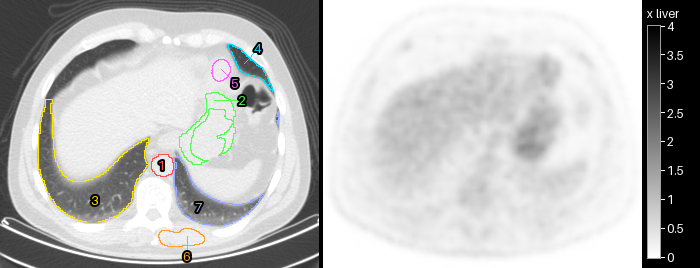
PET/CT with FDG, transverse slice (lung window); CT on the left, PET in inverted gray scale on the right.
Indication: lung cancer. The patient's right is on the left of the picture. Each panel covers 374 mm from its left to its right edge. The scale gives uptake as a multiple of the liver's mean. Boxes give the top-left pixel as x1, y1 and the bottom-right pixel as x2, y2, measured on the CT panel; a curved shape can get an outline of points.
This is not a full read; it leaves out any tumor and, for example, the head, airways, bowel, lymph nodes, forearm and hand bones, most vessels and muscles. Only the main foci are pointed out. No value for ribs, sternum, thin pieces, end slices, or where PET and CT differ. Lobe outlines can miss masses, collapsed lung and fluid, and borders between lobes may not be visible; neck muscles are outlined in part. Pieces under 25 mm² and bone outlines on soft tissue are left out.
Level of the lung bases and upper abdomen.
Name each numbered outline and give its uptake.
1: aorta, about 0.7 x liver
2: stomach with its contents
3: lower lobe of the right lung, about 0.4 x liver
4: upper lobe of the left lung
5: heart muscle
6: left paraspinal muscles, about 0.3 x liver
7: lower lobe of the left lung, about 0.4 x liver
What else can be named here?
Liver: x1=56 y1=61 x2=194 y2=173; mean uptake on this slice 0.9 times the whole liver's mean
Middle lobe of the right lung: outline 115,39 130,39 136,45 110,59 97,61 91,68 77,74 68,86 52,98 46,98 56,76 74,57; about 0.1 x liver
Spleen: x1=191 y1=160 x2=260 y2=198; about 0.6 x liver
IVC: x1=128 y1=122 x2=148 y2=137
Right paraspinal muscles: x1=105 y1=228 x2=149 y2=243; about 0.3 x liver
Vertebra: x1=124 y1=178 x2=171 y2=230; about 0.8 x liver
Right ribs: x1=42 y1=75 x2=53 y2=95 and x1=32 y1=125 x2=37 y2=148 and x1=34 y1=172 x2=46 y2=199 and x1=75 y1=224 x2=105 y2=231
Left ribs: x1=255 y1=56 x2=266 y2=65 and x1=276 y1=93 x2=284 y2=113 and x1=279 y1=134 x2=284 y2=154 and x1=268 y1=171 x2=279 y2=194 and x1=212 y1=219 x2=248 y2=235